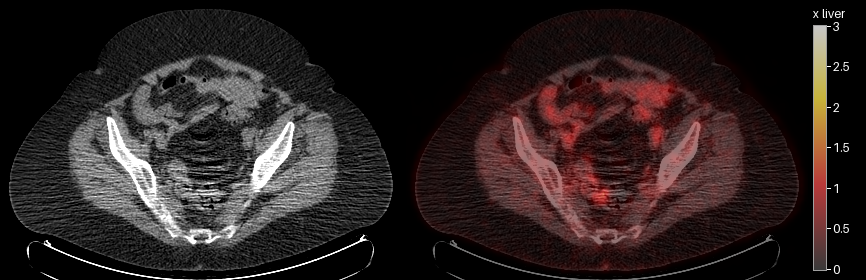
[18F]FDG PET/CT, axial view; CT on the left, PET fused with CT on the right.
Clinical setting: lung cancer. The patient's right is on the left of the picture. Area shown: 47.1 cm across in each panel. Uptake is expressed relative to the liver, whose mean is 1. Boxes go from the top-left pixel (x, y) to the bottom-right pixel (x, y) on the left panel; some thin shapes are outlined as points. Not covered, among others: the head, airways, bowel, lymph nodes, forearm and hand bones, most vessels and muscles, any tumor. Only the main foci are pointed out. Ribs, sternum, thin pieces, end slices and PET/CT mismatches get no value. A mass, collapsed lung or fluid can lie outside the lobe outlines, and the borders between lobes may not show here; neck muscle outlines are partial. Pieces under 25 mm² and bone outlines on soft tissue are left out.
Pelvis.
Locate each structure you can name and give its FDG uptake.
[{"structure": "left external iliac artery", "location": "(244, 126) to (254, 133)"}, {"structure": "right external iliac artery", "location": "(152, 129) to (161, 137)"}, {"structure": "left external iliac vein", "location": "(243, 133) to (252, 147)"}, {"structure": "right iliac vein", "location": "(156, 135) to (166, 149)"}, {"structure": "left gluteus maximus", "location": "outline (326, 176) (330, 183) (321, 198) (276, 217) (244, 238) (236, 237) (238, 229) (273, 199) (301, 184)", "uptake": "mean uptake 0.3 times the liver's"}, {"structure": "right gluteus maximus", "location": "outline (80, 179) (98, 182) (125, 196) (162, 226) (168, 240) (160, 240) (126, 219) (94, 204) (81, 191)", "uptake": "mean uptake 0.3 times the liver's"}, {"structure": "left gluteus medius", "location": "(271, 122) to (333, 190)", "uptake": "mean uptake 0.3 times the liver's"}, {"structure": "right gluteus medius", "location": "(71, 125) to (133, 191)", "uptake": "mean uptake 0.3 times the liver's"}, {"structure": "left gluteus minimus", "location": "outline (304, 123) (311, 125) (311, 129) (303, 150) (295, 161) (284, 167) (294, 146) (296, 130)", "uptake": "mean uptake 0.3 times the liver's"}, {"structure": "right gluteus minimus", "location": "outline (97, 120) (102, 121) (110, 151) (123, 172) (103, 156) (95, 137) (94, 123)", "uptake": "mean uptake 0.4 times the liver's"}, {"structure": "left iliopsoas", "location": "outline (293, 108) (296, 109) (295, 115) (285, 124) (275, 140) (264, 151) (258, 152) (253, 144) (253, 133) (267, 130) (279, 115)", "uptake": "mean uptake 0.3 times the liver's"}, {"structure": "right iliopsoas", "location": "(114, 114) to (150, 159)", "uptake": "mean uptake 0.3 times the liver's"}, {"structure": "left ilium", "location": "(252, 122) to (294, 190)", "uptake": "mean uptake 0.5 times the liver's"}, {"structure": "right ilium", "location": "outline (107, 117) (114, 121) (124, 146) (151, 169) (157, 190) (157, 200) (151, 206) (144, 202) (129, 172) (111, 152)", "uptake": "mean uptake 0.5 times the liver's"}, {"structure": "sacrum", "location": "outline (164, 211) (185, 235) (191, 230) (204, 229) (218, 234) (228, 226) (234, 226) (235, 229) (228, 238) (217, 237) (206, 242) (203, 236) (197, 236) (192, 243) (183, 236) (170, 234) (162, 219)"}]